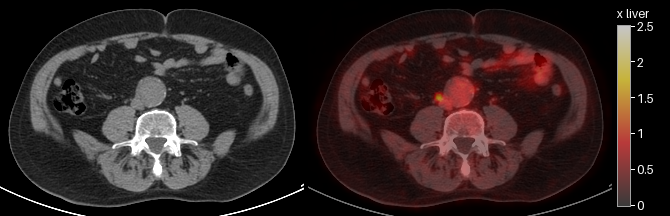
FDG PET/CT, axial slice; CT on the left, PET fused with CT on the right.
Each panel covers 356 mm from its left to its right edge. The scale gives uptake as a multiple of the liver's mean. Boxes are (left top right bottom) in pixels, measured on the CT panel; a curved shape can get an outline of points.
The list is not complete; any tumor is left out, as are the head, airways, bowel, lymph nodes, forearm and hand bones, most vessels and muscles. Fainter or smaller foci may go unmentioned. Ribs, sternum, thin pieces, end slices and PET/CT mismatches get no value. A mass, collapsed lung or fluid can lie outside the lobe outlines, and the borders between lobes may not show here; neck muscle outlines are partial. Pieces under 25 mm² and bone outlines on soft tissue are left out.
The slice passes through the abdomen.
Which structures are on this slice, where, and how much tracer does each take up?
Aorta, (139 78 165 106), mean uptake 0.8 times the liver's. The inferior vena cava is at (131 98 143 109). Left deep back muscles, (164 150 210 187), mean uptake 0.3 times the liver's. Right deep back muscles (101 154 151 189): mean uptake 0.3 times the liver's. Left psoas (176 106 206 139): mean uptake 0.3 times the liver's. Right psoas, (104 107 134 141), mean uptake 0.3 times the liver's. Vertebrae (parts of two levels), outline 152,111 170,114 175,122 175,134 180,139 194,141 196,144 182,142 179,145 180,155 176,155 170,145 165,146 167,139 161,136 146,137 144,142 147,147 140,146 134,154 131,153 132,148 129,145 113,147 131,140 135,136 138,119 and (151 153 159 164) and (153 164 161 174), mean uptake 0.5 times the liver's.